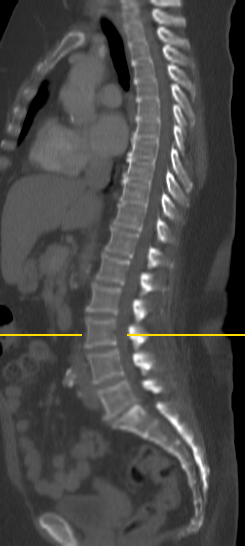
The yellow line on this side view shows where the following axial slice lies.
Level: L3.
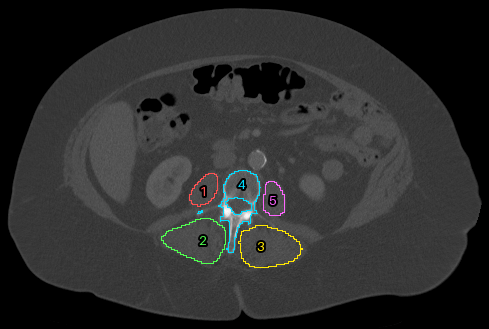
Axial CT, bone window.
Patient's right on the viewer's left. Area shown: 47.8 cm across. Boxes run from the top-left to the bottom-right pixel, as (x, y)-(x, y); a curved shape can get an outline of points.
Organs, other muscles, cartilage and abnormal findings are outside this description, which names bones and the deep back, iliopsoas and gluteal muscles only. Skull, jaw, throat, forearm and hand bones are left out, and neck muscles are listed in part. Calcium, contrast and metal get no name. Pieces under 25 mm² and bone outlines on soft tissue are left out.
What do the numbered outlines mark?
1: right psoas muscle
2: right paraspinal muscles
3: left paraspinal muscles
4: L3
5: left psoas muscle